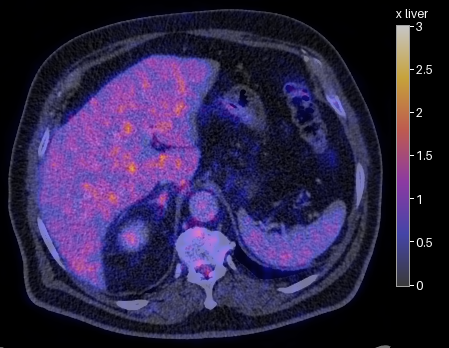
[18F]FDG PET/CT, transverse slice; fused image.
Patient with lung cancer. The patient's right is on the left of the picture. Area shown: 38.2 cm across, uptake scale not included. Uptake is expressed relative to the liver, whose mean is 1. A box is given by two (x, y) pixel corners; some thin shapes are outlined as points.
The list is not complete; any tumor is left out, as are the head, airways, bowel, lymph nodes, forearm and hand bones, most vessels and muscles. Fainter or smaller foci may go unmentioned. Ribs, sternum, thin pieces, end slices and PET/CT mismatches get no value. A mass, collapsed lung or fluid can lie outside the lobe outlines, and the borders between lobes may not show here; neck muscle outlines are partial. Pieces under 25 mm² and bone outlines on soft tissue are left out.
Lower chest and upper abdomen.
The right adrenal gland is at (149, 189)-(168, 208). Right kidney, (118, 220)-(149, 253), mean uptake 1.0 times the liver's. Liver (39, 54)-(218, 287): mean uptake on this slice 1.0 times the whole liver's mean. Left lower lobe at outline (236, 245) (255, 265) (289, 272) (288, 275) (261, 278) (236, 258). Spleen, (238, 200)-(346, 265), mean uptake 0.8 times the liver's. Stomach, (221, 85)-(266, 131) and (246, 180)-(255, 193), mean uptake 0.4 times the liver's. Aorta (189, 191)-(217, 221): mean uptake 0.8 times the liver's. Inferior vena cava at (158, 172)-(174, 184). Portal and splenic vein at (143, 126)-(152, 144). Left deep back muscles (215, 277)-(271, 310): mean uptake 0.3 times the liver's. Right deep back muscles, (147, 283)-(203, 319), mean uptake 0.2 times the liver's. Vertebrae (parts of two levels) at (178, 228)-(226, 275) and (189, 266)-(200, 276) and outline (216, 274) (221, 275) (212, 284) (211, 298) (215, 304) (209, 308) (206, 306) (206, 290) (190, 279) (209, 280). The right ribs are at (38, 128)-(48, 153) and (38, 217)-(63, 267) and (177, 264)-(181, 275) and (115, 300)-(146, 308). Left ribs: (327, 95)-(343, 114) and (356, 163)-(363, 202) and (227, 257)-(233, 267) and (280, 274)-(317, 291).